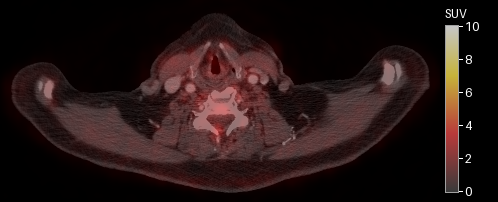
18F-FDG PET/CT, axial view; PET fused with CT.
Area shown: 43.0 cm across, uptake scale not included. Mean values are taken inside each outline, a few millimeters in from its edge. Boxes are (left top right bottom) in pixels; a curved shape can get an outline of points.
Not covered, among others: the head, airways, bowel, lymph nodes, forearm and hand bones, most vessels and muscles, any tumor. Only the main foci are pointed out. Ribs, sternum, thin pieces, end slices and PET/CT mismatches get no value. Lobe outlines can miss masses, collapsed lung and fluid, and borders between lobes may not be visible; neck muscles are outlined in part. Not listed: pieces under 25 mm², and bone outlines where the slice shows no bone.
The slice passes through the middle of the neck.
| Structure | Location | Uptake |
|---|---|---|
| left deep back muscles (part) | (230 129 258 154) | SUVmean 0.8 |
| right deep back muscles (part) | (182 132 210 154) | SUVmean 0.9 |
| left clavicle | (378 62 394 85) | - |
| right clavicle | (44 81 53 98) | - |
| left scapula | (394 63 405 85) | - |
| right scapula | (37 81 42 92) | - |
| cervical vertebrae (parts of two levels) | (211 87 233 97) and outline 233,90 235,90 233,100 237,103 238,111 247,109 243,113 247,120 246,125 236,126 227,134 228,127 236,117 233,113 208,114 204,119 217,130 220,138 218,142 216,140 218,135 210,129 194,128 193,121 198,117 193,110 203,112 205,106 201,106 208,97 213,103 227,103 233,96 | - |